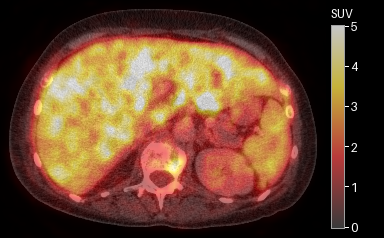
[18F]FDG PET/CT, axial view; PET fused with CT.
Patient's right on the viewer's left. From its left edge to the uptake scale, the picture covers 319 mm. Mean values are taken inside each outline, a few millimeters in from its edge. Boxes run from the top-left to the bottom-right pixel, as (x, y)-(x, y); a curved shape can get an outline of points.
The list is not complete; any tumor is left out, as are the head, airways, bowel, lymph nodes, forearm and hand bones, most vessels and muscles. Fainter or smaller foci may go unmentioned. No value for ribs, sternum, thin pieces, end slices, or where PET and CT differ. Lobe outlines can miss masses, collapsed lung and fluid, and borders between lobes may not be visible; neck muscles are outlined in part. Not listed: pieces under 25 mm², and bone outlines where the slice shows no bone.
The slice passes through the abdomen.
The left adrenal gland is at (203, 128)-(217, 144). Right adrenal gland: (131, 141)-(141, 149). The left kidney is at (195, 148)-(251, 195), SUVmean 1.9, below the liver. The liver is at (37, 38)-(270, 194), SUVmean 3.2. The pancreas is at (212, 119)-(239, 146), SUVmean 1.3, below the liver. Spleen (243, 101)-(290, 188): SUVmean 2.9, similar to the liver. The stomach is at (231, 98)-(259, 123), SUVmean 2.0, below the liver. Aorta, (172, 119)-(194, 141), SUVmean 1.8, below the liver. Inferior vena cava at (135, 122)-(157, 140). The portal and splenic vein is at (154, 82)-(170, 97) and (205, 118)-(214, 127). Left deep back muscles, (166, 193)-(222, 220), SUVmean 0.6. Right deep back muscles (97, 196)-(156, 218): SUVmean 0.8. The vertebra is at outline (153, 143) (165, 144) (173, 160) (178, 159) (179, 150) (186, 158) (177, 177) (166, 169) (149, 173) (148, 179) (158, 189) (175, 181) (182, 186) (164, 194) (160, 208) (154, 192) (143, 191) (138, 195) (137, 189) (124, 191) (126, 187) (143, 182) (141, 153), SUVmean 2.6. The right ribs are at (40, 73)-(51, 86) and (34, 101)-(40, 114) and (34, 153)-(40, 166) and (69, 195)-(84, 201). Left ribs: (280, 85)-(290, 94) and (286, 105)-(293, 117) and (291, 147)-(296, 157) and (257, 190)-(268, 200) and (220, 198)-(231, 201).
There is increased uptake at (122, 49)-(153, 89), (197, 92)-(217, 108), (52, 79)-(82, 97), (135, 96)-(143, 109), (177, 92)-(183, 103) and (186, 74)-(191, 86) (brightest of these: peak above SUV 5, the top of the scale).